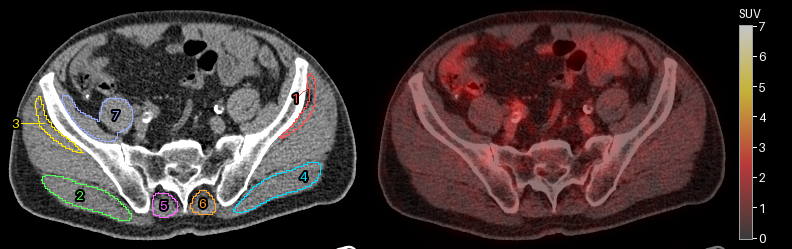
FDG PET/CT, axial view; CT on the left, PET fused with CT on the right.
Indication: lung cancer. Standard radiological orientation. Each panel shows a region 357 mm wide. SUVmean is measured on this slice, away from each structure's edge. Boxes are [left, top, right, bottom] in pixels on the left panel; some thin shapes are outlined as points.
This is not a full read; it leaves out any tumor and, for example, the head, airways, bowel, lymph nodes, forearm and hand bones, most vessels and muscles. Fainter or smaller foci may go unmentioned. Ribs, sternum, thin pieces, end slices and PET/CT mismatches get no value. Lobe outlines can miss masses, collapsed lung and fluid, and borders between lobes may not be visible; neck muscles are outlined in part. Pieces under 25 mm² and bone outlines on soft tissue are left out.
Pelvic level.
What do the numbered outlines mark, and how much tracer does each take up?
1: left gluteus minimus
2: right gluteus maximus, SUVmean 0.7
3: right gluteus minimus, SUVmean 0.8
4: left gluteus maximus, SUVmean 0.7
5: right deep back muscles, SUVmean 0.8
6: left deep back muscles, SUVmean 0.8
7: right iliopsoas, SUVmean 0.9
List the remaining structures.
Left iliac artery: [215, 104, 223, 112]
Right iliac artery: [142, 110, 152, 121]
Left iliac vein: [210, 116, 226, 132]
Right iliac vein: [135, 118, 146, 131]
Left gluteus medius: outline 319,87 328,89 334,107 334,125 328,145 322,151 293,158 265,174 256,175 263,159 312,114; SUVmean 0.9
Right gluteus medius: [24, 122, 108, 183]; SUVmean 0.7
Left iliopsoas: [227, 69, 294, 132]; SUVmean 0.8
Left ilium: outline 296,58 308,62 300,112 291,125 269,144 249,176 246,188 234,202 222,205 216,197 222,173 241,152 244,136 265,129 283,111 295,78; SUVmean 0.9
Right ilium: outline 49,73 52,73 55,92 75,125 96,141 120,146 123,160 137,173 148,193 149,205 145,212 135,211 101,164 56,128 39,85 42,76; SUVmean 0.9
Sacrum: [122, 136, 242, 206]; SUVmean 0.9